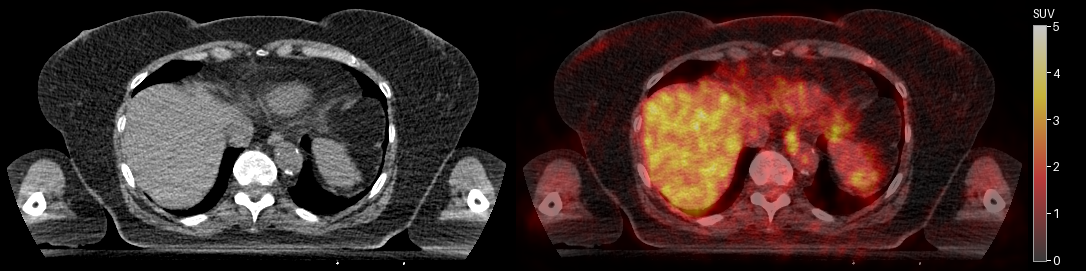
[18F]FDG PET/CT, axial view; CT on the left, PET fused with CT on the right.
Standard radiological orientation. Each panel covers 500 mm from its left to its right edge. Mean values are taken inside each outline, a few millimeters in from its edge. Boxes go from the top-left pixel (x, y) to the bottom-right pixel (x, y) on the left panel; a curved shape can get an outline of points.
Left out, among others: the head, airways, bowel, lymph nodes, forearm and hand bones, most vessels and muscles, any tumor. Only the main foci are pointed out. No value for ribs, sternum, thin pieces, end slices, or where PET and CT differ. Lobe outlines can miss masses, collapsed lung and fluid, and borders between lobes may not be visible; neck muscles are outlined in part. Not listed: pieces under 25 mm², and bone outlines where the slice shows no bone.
Lower chest and upper abdomen.
The liver is at (123, 85) to (234, 207), SUVmean about 2.9. Left lower lobe outline (304, 161) (310, 161) (311, 176) (317, 184) (338, 197) (351, 197) (370, 188) (342, 210) (331, 213) (308, 210) (298, 205) (289, 193) (300, 179) and (301, 137) to (310, 150) and (383, 129) to (387, 148): SUVmean about 0.4. The right lower lobe is at outline (231, 148) (242, 150) (234, 158) (227, 184) (217, 201) (207, 210) (197, 213) (175, 213) (187, 211) (203, 201) (217, 182) (224, 151). Right middle lobe: outline (172, 61) (196, 61) (199, 68) (177, 79) (146, 85) (134, 93) (143, 80). Left upper lobe at outline (351, 69) (373, 81) (384, 95) (385, 105) (377, 97) (363, 94) (360, 81). Spleen (314, 138) to (359, 187): SUVmean about 1.9. Right ventricle, (261, 81) to (311, 114), SUVmean about 1.8. Aorta, (275, 143) to (302, 174), SUVmean about 1.6. Inferior vena cava (226, 120) to (253, 147): SUVmean about 1.6. Left deep back muscles (260, 208) to (303, 231): SUVmean about 0.8. Right deep back muscles (208, 206) to (250, 230): SUVmean about 1.0. Left humerus, (468, 189) to (488, 213), SUVmean about 0.4. Right humerus (23, 191) to (45, 216): SUVmean about 0.6. The vertebra is at (234, 151) to (276, 185) and outline (235, 197) (243, 200) (248, 198) (252, 203) (259, 202) (263, 198) (271, 198) (273, 204) (261, 208) (254, 219) (251, 209) (243, 204) (237, 204). Right ribs: (131, 74) to (145, 88) and (118, 117) to (125, 131) and (123, 165) to (134, 187) and (181, 214) to (207, 224). Left ribs: (348, 57) to (357, 65) and (380, 83) to (390, 97) and (389, 126) to (393, 142) and (369, 174) to (385, 197) and (295, 208) to (316, 219).